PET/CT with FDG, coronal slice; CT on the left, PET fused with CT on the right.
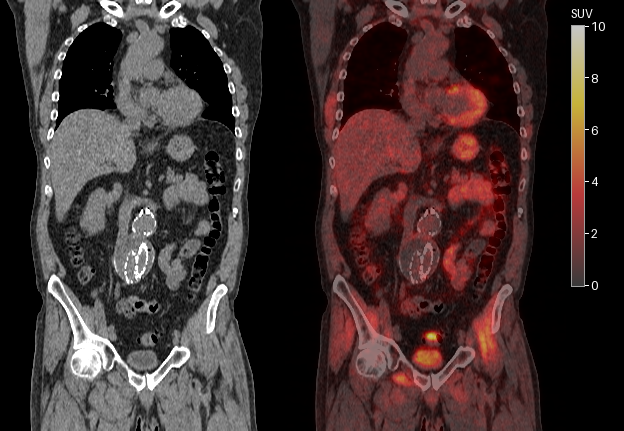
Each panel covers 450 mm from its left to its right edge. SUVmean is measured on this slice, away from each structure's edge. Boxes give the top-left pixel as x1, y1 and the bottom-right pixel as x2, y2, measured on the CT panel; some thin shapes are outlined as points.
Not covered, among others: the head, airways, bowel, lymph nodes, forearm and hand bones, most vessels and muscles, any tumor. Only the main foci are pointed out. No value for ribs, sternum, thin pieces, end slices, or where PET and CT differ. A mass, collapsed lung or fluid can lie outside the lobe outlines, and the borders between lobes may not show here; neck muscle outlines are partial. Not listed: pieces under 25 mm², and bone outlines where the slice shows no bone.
The plane lies in the middle of the trunk.
[{"structure": "bladder", "location": "x1=126 y1=350 x2=157 y2=368", "uptake": "SUV up to 6.1 here"}, {"structure": "right kidney", "location": "x1=79 y1=187 x2=105 y2=233", "uptake": "mean SUV 1.8, similar to the liver"}, {"structure": "liver", "location": "x1=50 y1=109 x2=135 y2=220", "uptake": "mean SUV 2.0"}, {"structure": "lower lobe of the left lung", "location": "x1=222 y1=122 x2=234 y2=132"}, {"structure": "lower lobe of the right lung", "location": "outline 80,97 97,101 110,108 105,110 78,108 64,115 55,128 59,103 67,99 79,99", "uptake": "mean SUV 0.5, well below the liver"}, {"structure": "middle lobe of the right lung", "location": "x1=59 y1=81 x2=115 y2=108", "uptake": "mean SUV 0.6, well below the liver"}, {"structure": "upper lobe of the left lung", "location": "x1=169 y1=26 x2=234 y2=123", "uptake": "mean SUV 0.6, well below the liver"}, {"structure": "upper lobe of the right lung", "location": "x1=59 y1=24 x2=120 y2=87", "uptake": "mean SUV 0.5, well below the liver"}, {"structure": "pancreas", "location": "x1=166 y1=167 x2=182 y2=183", "uptake": "mean SUV 2.4, above the liver"}, {"structure": "stomach with its contents", "location": "x1=166 y1=135 x2=194 y2=160", "uptake": "mean SUV 3.8, above the liver"}, {"structure": "left lobe of the thyroid", "location": "x1=146 y1=9 x2=154 y2=14"}, {"structure": "right lobe of the thyroid", "location": "x1=136 y1=9 x2=145 y2=14"}, {"structure": "heart muscle", "location": "outline 174,84 185,84 201,97 201,110 187,125 166,126 162,125 158,119 158,116 160,116 163,120 168,120 169,122 180,120 187,116 194,106 192,97 185,91 169,91 169,88", "uptake": "mean SUV 3.6, above the liver"}, {"structure": "left atrium", "location": "x1=155 y1=92 x2=166 y2=111"}, {"structure": "right atrium", "location": "x1=117 y1=92 x2=147 y2=119", "uptake": "mean SUV 1.4, below the liver"}, {"structure": "left ventricle", "location": "x1=159 y1=92 x2=193 y2=121", "uptake": "mean SUV 2.2, similar to the liver"}, {"structure": "aorta", "location": "x1=117 y1=208 x2=154 y2=280 and x1=122 y1=34 x2=163 y2=76 and x1=141 y1=94 x2=150 y2=98", "uptake": "mean SUV 1.2, below the liver"}, {"structure": "left iliac artery", "location": "x1=173 y1=328 x2=179 y2=336"}, {"structure": "right iliac artery", "location": "x1=108 y1=324 x2=113 y2=331"}, {"structure": "right common iliac artery", "location": "x1=126 y1=281 x2=128 y2=284"}, {"structure": "left external iliac or femoral vein", "location": "x1=172 y1=335 x2=178 y2=344"}, {"structure": "right iliac vein", "location": "x1=108 y1=332 x2=116 y2=340"}, {"structure": "IVC", "location": "x1=115 y1=184 x2=129 y2=250 and x1=122 y1=116 x2=139 y2=145 and x1=120 y1=161 x2=128 y2=171", "uptake": "mean SUV 1.3, below the liver"}, {"structure": "portal or splenic vein", "location": "x1=159 y1=174 x2=164 y2=179"}, {"structure": "pulmonary artery", "location": "x1=141 y1=60 x2=162 y2=78", "uptake": "mean SUV 1.2, below the liver"}, {"structure": "right gluteus medius", "location": "x1=43 y1=305 x2=56 y2=355", "uptake": "mean SUV 1.8"}, {"structure": "left gluteus minimus", "location": "x1=216 y1=300 x2=225 y2=319"}, {"structure": "right gluteus minimus", "location": "x1=56 y1=302 x2=69 y2=355", "uptake": "mean SUV 2.6"}, {"structure": "left iliopsoas muscle", "location": "x1=181 y1=294 x2=216 y2=376", "uptake": "mean SUV 2.0 outside the focus"}, {"structure": "right iliopsoas muscle", "location": "x1=66 y1=290 x2=105 y2=336 and x1=70 y1=382 x2=86 y2=400", "uptake": "mean SUV 1.9"}, {"structure": "left pubis", "location": "outline 173,347 186,347 190,352 189,357 179,366 171,366 165,376 159,379 152,389 148,389 147,375 162,364", "uptake": "mean SUV 1.0"}, {"structure": "left iliac bone", "location": "x1=206 y1=285 x2=226 y2=333", "uptake": "mean SUV 1.3"}, {"structure": "right pelvic bone", "location": "outline 53,274 58,277 70,303 74,305 75,310 90,333 107,339 122,363 136,375 144,377 144,385 141,389 137,391 133,384 130,383 127,369 122,364 113,364 111,368 105,370 101,364 103,362 100,357 90,351 79,351 73,348 75,339 73,338 71,322 63,305 54,297 47,286", "uptake": "mean SUV 1.1"}, {"structure": "left clavicle", "location": "x1=159 y1=0 x2=179 y2=18", "uptake": "mean SUV 0.8"}, {"structure": "right clavicle", "location": "x1=101 y1=0 x2=121 y2=16", "uptake": "mean SUV 0.7"}, {"structure": "right femur", "location": "x1=70 y1=349 x2=100 y2=378", "uptake": "mean SUV 0.8"}, {"structure": "right ribs", "location": "x1=103 y1=17 x2=115 y2=25 and x1=78 y1=24 x2=86 y2=31 and x1=65 y1=37 x2=72 y2=44 and x1=59 y1=52 x2=64 y2=59 and x1=54 y1=69 x2=60 y2=78 and x1=52 y1=92 x2=58 y2=100 and x1=51 y1=111 x2=56 y2=119 and x1=47 y1=127 x2=52 y2=138 and x1=45 y1=156 x2=48 y2=166 and x1=45 y1=186 x2=51 y2=194"}, {"structure": "left ribs", "location": "x1=173 y1=17 x2=185 y2=27 and x1=202 y1=30 x2=208 y2=38 and x1=214 y1=47 x2=221 y2=55 and x1=223 y1=64 x2=229 y2=72 and x1=228 y1=82 x2=234 y2=93 and x1=232 y1=107 x2=238 y2=115 and x1=235 y1=127 x2=240 y2=136 and x1=236 y1=148 x2=241 y2=158 and x1=233 y1=178 x2=239 y2=190 and x1=233 y1=208 x2=236 y2=216"}]
Increased uptake in the left iliopsoas muscle covers x1=193 y1=319 x2=208 y2=357 (SUV up to 5.8 here). Focal uptake in the chest, right of the midline, at x1=42 y1=97 x2=49 y2=110: SUV up to 3.2 here.
Further areas of uptake in the abdomen or pelvis: x1=139 y1=332 x2=152 y2=340, x1=111 y1=375 x2=123 y2=383, x1=175 y1=187 x2=180 y2=190, x1=163 y1=247 x2=166 y2=252 and x1=194 y1=187 x2=195 y2=192; brightest of these: SUV up to 8.5 here.